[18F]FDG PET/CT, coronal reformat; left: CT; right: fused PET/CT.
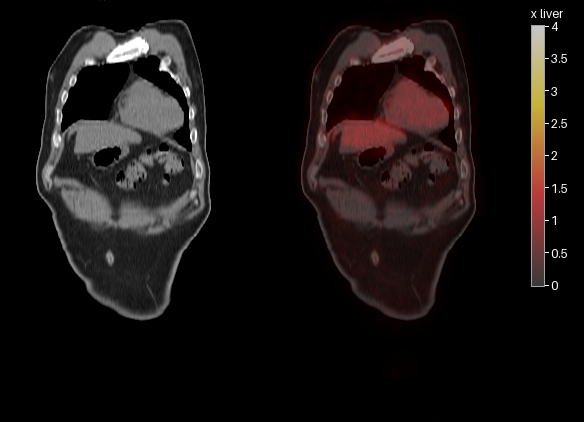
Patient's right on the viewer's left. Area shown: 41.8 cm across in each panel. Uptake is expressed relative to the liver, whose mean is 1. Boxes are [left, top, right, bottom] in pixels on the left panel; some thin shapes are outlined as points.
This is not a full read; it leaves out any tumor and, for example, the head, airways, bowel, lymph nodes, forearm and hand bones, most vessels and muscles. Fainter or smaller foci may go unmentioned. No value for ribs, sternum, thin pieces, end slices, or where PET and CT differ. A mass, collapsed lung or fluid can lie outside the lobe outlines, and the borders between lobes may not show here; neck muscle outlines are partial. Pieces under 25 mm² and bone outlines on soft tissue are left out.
The plane lies in the front part of the trunk.
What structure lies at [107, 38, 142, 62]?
Sternum.
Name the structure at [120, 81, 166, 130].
Right ventricle, mean uptake 0.7 times the liver's.
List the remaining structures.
Left ventricle: [165, 106, 177, 121]
Right upper lobe: [77, 66, 128, 87]; mean uptake 0.2 times the liver's
Stomach: [91, 144, 128, 168]; mean uptake 0.4 times the liver's
Liver: [74, 122, 140, 155]; here 0.8 times the whole liver's mean
Right middle lobe: [61, 84, 121, 127]; mean uptake 0.2 times the liver's
Myocardium: [156, 100, 183, 127]
Left upper lobe: outline 151,56 157,59 157,71 166,72 174,81 176,87 183,91 188,109 187,127 190,149 187,149 179,140 175,140 177,131 185,127 186,103 179,99 178,96 175,96 174,93 169,93 163,87 158,87 158,84 150,80 149,77 142,77 141,74 135,71 135,63 139,63 140,59 150,59; mean uptake 0.2 times the liver's
Right ribs: [69, 75, 75, 83] and [62, 94, 67, 102] and [57, 113, 61, 121] and [53, 138, 57, 143]
Left ribs: [161, 59, 169, 68] and [172, 75, 179, 83] and [184, 88, 189, 96] and [189, 109, 193, 118] and [190, 131, 196, 143] and [195, 159, 202, 174]